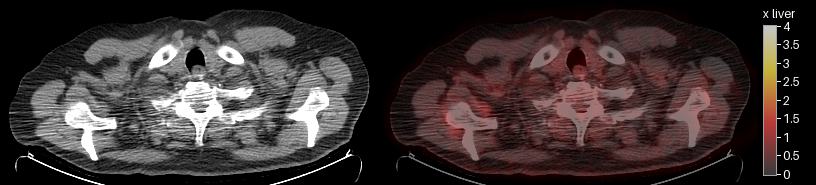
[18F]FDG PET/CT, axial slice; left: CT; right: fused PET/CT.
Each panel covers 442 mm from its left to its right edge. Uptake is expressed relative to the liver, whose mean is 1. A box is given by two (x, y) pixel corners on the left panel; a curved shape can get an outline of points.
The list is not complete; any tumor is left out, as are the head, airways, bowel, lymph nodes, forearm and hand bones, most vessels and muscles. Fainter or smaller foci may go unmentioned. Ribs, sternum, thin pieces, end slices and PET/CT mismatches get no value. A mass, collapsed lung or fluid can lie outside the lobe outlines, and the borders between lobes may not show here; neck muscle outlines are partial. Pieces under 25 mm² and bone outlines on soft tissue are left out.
Lower neck and top of the chest.
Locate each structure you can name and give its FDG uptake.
Left lobe of the thyroid at (197, 42)-(215, 71). Right lobe of the thyroid at (173, 50)-(186, 71). Left paraspinal muscles (206, 119)-(230, 143): about 0.5 x liver. Right paraspinal muscles (170, 119)-(193, 142): about 0.5 x liver. The left clavicle is at (219, 47)-(243, 64). Right clavicle, (149, 45)-(177, 68), about 0.2 x liver. Left scapula (288, 89)-(328, 145): about 0.4 x liver. The right scapula is at outline (77, 102) (84, 103) (94, 115) (114, 119) (115, 122) (114, 127) (92, 132) (95, 159) (91, 158) (82, 145) (83, 130) (68, 124) (65, 119) (66, 110), about 0.3 x liver. Vertebrae (parts of three levels): (186, 82)-(207, 91) and outline (203, 88) (210, 90) (220, 110) (219, 114) (212, 116) (205, 124) (201, 135) (202, 144) (198, 145) (195, 124) (186, 116) (175, 111) (166, 112) (164, 109) (180, 102) (187, 92) and (220, 111)-(234, 123). Right rib at (152, 93)-(180, 106). Left ribs: (229, 86)-(252, 98) and (231, 107)-(263, 120).